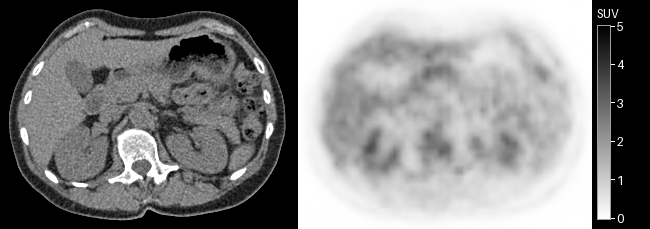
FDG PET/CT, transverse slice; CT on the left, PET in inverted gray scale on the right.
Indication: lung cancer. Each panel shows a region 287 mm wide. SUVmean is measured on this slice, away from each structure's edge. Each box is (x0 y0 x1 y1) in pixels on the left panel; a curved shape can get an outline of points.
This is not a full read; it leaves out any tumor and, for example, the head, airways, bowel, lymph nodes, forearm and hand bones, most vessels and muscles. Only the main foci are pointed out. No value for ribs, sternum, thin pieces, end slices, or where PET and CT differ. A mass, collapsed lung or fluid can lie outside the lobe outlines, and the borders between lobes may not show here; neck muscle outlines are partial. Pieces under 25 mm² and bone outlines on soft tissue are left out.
Abdomen.
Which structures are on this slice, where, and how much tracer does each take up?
Left adrenal at (165 112 173 116). Gallbladder, (65 60 92 91), mean SUV 1.1, below the liver. The left kidney is at (167 126 227 173), mean SUV 2.1, similar to the liver. The right kidney is at (54 126 107 179), mean SUV 2.3, above the liver. The liver is at outline 91,29 101,32 103,41 117,38 140,41 179,39 158,59 128,68 104,65 88,68 79,60 68,60 64,66 65,77 81,97 84,117 62,137 49,162 42,165 34,157 28,133 28,111 37,78 60,46, mean SUV 2.0. Pancreas (107 75 170 102) and (197 115 238 140): mean SUV 1.8, similar to the liver. Spleen (230 144 253 170): mean SUV 1.4, below the liver. Stomach with its contents, (117 32 235 83), mean SUV 0.9, below the liver. The aorta is at (128 104 152 125), mean SUV 1.7, similar to the liver. The IVC is at (100 104 119 122), mean SUV 1.5, below the liver. Left paraspinal muscles (154 174 212 205): mean SUV 0.7. Right paraspinal muscles (74 184 142 208): mean SUV 0.9. Left psoas muscle: (162 149 166 156). Right psoas muscle at (113 155 119 168). Vertebra (110 129 178 183): mean SUV 2.4. The right ribs are at (33 61 42 74) and (25 91 30 102) and (20 127 27 143) and (45 171 56 182) and (73 183 86 185). The left ribs are at (254 58 263 73) and (264 91 269 102) and (267 123 272 137) and (231 167 246 179).